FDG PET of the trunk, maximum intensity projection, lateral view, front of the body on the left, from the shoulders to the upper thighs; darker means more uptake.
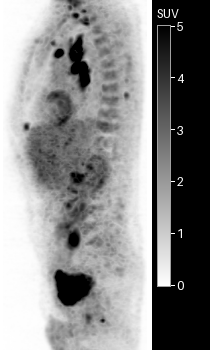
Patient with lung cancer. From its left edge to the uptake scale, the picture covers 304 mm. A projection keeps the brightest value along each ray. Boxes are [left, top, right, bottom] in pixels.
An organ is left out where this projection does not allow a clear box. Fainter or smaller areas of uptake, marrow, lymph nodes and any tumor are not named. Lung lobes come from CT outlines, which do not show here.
The heart is at [28, 73, 89, 128], peak above SUV 5, the top of the scale. Urinary bladder, [53, 269, 95, 306], peak above SUV 5, the top of the scale. The kidney region is at [67, 158, 111, 201], peak above SUV 5, the top of the scale.
An area of increased uptake lies at the level of the chest, covering [67, 34, 90, 84]; peak above SUV 5, the top of the scale. A focus of increased uptake lies at the level of the chest, at [53, 47, 64, 59]; peak above SUV 5, the top of the scale. There is a focus of increased uptake at the level of the lower neck or upper chest (peak above SUV 5, the top of the scale), at [70, 12, 79, 20]. There is a focus of increased uptake at the level of the chest (peak above SUV 5, the top of the scale), at [78, 16, 89, 26]. A focus of increased uptake lies at the level of the lower neck, at [65, 0, 79, 8]; peak SUV 4.4 in this picture.
Further increased uptake at [66, 229, 79, 248] (peak above SUV 5, the top of the scale) lies outside the named organs, though on this projection it may overlap them.